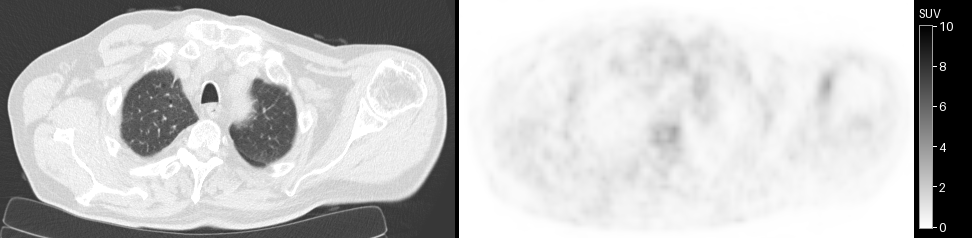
18F-FDG PET/CT, axial slice (lung window); CT on the left, PET in inverted gray scale on the right.
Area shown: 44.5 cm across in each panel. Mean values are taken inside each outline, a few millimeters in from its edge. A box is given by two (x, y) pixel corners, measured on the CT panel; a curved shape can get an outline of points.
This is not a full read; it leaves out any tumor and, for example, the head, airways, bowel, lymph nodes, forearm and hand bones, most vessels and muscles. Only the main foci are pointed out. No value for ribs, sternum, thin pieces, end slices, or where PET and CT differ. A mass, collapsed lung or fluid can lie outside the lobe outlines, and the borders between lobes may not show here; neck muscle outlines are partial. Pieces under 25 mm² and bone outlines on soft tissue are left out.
Lower neck and top of the chest.
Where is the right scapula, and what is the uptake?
Outline (67, 128) (73, 130) (73, 147) (76, 155) (89, 168) (99, 183) (125, 193) (132, 188) (139, 187) (146, 192) (145, 198) (137, 193) (123, 195) (100, 192) (87, 204) (79, 202) (77, 199) (91, 188) (92, 179) (90, 174) (77, 163) (71, 147) (63, 141) (54, 139) (54, 133) (58, 129); SUVmean 1.1.
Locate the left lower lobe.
At (249, 162)-(265, 167).
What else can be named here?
Right upper lobe: (120, 68)-(198, 156); SUVmean 0.5
Left deep back muscles: (205, 170)-(239, 198); SUVmean 0.7
Left scapula: outline (363, 98) (384, 118) (385, 124) (353, 140) (337, 162) (323, 172) (308, 174) (300, 180) (293, 194) (288, 195) (286, 191) (292, 191) (302, 176) (322, 169) (342, 153); SUVmean 0.9
Sternum: (185, 19)-(253, 47)
Right ribs: (144, 44)-(170, 71) and (108, 90)-(121, 113) and (106, 137)-(119, 156) and outline (179, 149) (177, 155) (163, 167) (160, 173) (139, 175) (132, 172) (137, 168) (148, 167) (174, 156)
Right clavicle: (178, 40)-(199, 57); SUVmean 1.5
Right deep back muscles: (162, 170)-(191, 198); SUVmean 0.8
Vertebrae (parts of two levels): (188, 120)-(219, 150) and outline (183, 156) (193, 156) (203, 164) (212, 157) (222, 160) (222, 163) (205, 174) (196, 201) (192, 200) (194, 173) (182, 161) and (162, 162)-(179, 176); SUVmean 2.2
Left humerus: (367, 60)-(426, 117); SUVmean 0.4
Left ribs: (266, 53)-(290, 85) and (299, 113)-(311, 132) and (272, 164)-(293, 176)
Left clavicle: (238, 46)-(261, 64)
Left upper lobe: (229, 79)-(296, 164); SUVmean 0.5
There is a focus of increased uptake in the left arm or shoulder (peak SUV 3.4 in this picture), at (364, 78)-(370, 92).